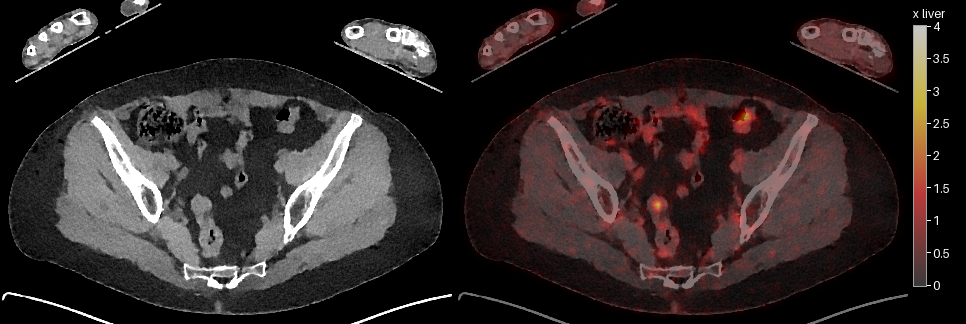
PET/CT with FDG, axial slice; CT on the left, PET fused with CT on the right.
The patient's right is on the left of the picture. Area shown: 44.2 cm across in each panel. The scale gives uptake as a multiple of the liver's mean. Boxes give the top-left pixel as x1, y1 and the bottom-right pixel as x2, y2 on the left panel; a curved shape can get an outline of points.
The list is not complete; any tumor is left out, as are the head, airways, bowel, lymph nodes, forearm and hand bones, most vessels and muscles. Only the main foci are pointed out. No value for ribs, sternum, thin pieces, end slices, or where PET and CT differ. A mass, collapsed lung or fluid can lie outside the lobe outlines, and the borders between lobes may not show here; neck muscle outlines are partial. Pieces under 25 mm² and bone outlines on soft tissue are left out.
Pelvic level.
Anatomy and uptake:
- Left external iliac artery: x1=279 y1=148 x2=287 y2=155
- Left external iliac vein: x1=275 y1=161 x2=280 y2=172
- Right external iliac vein: x1=171 y1=156 x2=179 y2=170
- Left gluteus maximus: outline 386,205 393,210 390,223 370,243 311,264 279,283 271,283 266,277 269,268 292,251 323,236 350,230; mean uptake 0.3 times the liver's
- Right gluteus maximus: outline 64,196 94,221 125,231 164,250 179,268 184,279 182,283 169,283 147,267 69,235 60,218 60,202; mean uptake 0.2 times the liver's
- Left gluteus medius: x1=311 y1=133 x2=387 y2=233; mean uptake 0.3 times the liver's
- Right gluteus medius: x1=66 y1=134 x2=142 y2=229; mean uptake 0.3 times the liver's
- Left gluteus minimus: outline 357,128 367,131 367,141 347,180 325,195 326,187 345,160 349,139; mean uptake 0.3 times the liver's
- Right gluteus minimus: outline 88,128 99,134 111,166 130,191 131,201 124,200 112,189 98,167 86,135; mean uptake 0.2 times the liver's
- Left iliopsoas: x1=278 y1=119 x2=341 y2=183; mean uptake 0.3 times the liver's
- Right iliopsoas: outline 112,124 119,125 146,150 170,156 171,166 162,180 157,183 149,180 129,160; mean uptake 0.3 times the liver's
- Left ilium: outline 352,114 357,114 362,120 350,134 341,166 317,199 308,220 293,238 285,241 286,204 295,188 322,166; mean uptake 0.4 times the liver's
- Right ilium: outline 95,116 110,128 131,164 156,185 162,204 156,223 143,215 131,190 115,170 103,134 92,123; mean uptake 0.4 times the liver's
- Sacrum: x1=183 y1=262 x2=265 y2=287; mean uptake 0.4 times the liver's
There is increased uptake outside the named organs at x1=285 y1=113 x2=292 y2=119 (peak uptake 2.4 times the liver's mean).